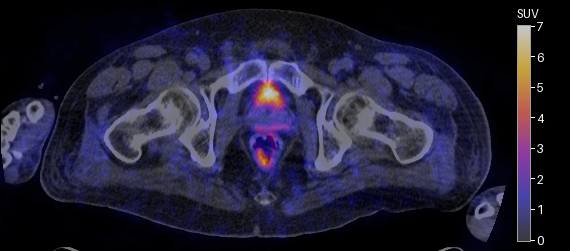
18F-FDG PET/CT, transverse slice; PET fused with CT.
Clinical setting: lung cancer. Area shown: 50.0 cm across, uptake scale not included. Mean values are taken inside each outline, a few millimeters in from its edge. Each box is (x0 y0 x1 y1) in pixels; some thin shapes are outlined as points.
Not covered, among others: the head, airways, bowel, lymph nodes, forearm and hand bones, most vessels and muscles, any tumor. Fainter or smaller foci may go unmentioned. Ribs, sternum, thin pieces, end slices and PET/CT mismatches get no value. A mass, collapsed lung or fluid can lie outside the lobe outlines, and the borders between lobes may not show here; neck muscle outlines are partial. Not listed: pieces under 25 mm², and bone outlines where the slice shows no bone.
Pelvis.
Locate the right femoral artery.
At (186 53 196 64).
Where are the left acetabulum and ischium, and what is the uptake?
At (315 86 352 169); SUVmean 0.4.
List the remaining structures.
Left femur: (333 91 432 163); SUVmean 0.2
Left femoral artery: (343 57 353 69)
Coccyx or lowest sacrum: (259 192 271 203)
Left femoral vein: (328 59 342 73)
Right femur: (104 86 200 162); SUVmean 0.2
Right gluteus maximus: outline 91,151 124,170 174,168 192,176 216,180 230,187 242,204 233,210 220,209 176,193 94,183 80,172 81,160; SUVmean 0.4
Right iliopsoas: (151 59 182 86); SUVmean 0.3
Left iliopsoas: (360 68 394 104); SUVmean 0.5
Left gluteus maximus: outline 438,151 450,154 450,176 444,183 365,187 303,212 284,210 284,202 295,191 318,180 333,179 371,167 410,170 424,164; SUVmean 0.6
Right acetabulum, ischium and pubic bone: outline 250,60 266,64 263,79 235,92 219,88 214,93 214,161 209,166 199,165 179,142 179,136 201,119 206,121 209,118 209,109 199,87 209,86; SUVmean 0.6
Right femoral vein: (197 54 210 69)
Left pubic bone: (269 61 312 94); SUVmean 1.0
Further areas of uptake in the abdomen or pelvis: (257 81 281 104) and (258 151 268 165); brightest of these: peak above SUV 7, the top of the scale.